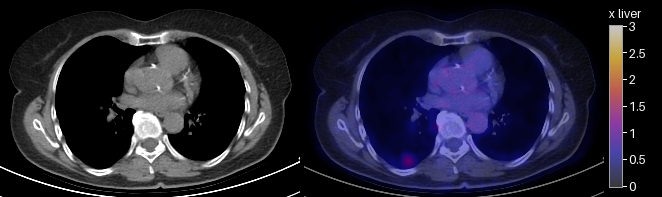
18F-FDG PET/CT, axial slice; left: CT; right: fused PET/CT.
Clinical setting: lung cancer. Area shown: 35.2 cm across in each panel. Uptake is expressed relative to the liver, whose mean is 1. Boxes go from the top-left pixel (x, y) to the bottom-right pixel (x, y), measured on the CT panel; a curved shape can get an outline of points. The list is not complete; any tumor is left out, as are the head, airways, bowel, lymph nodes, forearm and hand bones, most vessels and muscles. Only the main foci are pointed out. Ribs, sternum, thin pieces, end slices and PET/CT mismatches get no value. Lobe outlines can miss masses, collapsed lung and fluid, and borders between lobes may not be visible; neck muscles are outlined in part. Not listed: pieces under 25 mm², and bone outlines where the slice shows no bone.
Thoracic level.
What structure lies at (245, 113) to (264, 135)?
Left scapula.
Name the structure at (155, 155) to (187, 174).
Left deep back muscles, mean uptake 0.3 times the liver's.
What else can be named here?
Left atrium: (135, 92) to (183, 111); mean uptake 0.7 times the liver's
Right upper lobe: (57, 36) to (147, 93); mean uptake 0.2 times the liver's
Right deep back muscles: (122, 158) to (147, 176); mean uptake 0.4 times the liver's
Right ribs: (53, 64) to (62, 91) and (52, 106) to (55, 120) and (56, 126) to (61, 139) and (129, 140) to (135, 154) and (63, 144) to (72, 159) and (87, 168) to (112, 175)
Right lower lobe: (66, 109) to (134, 167); mean uptake 0.3 times the liver's
Right atrium: (124, 65) to (136, 83)
Right middle lobe: (56, 73) to (122, 134); mean uptake 0.2 times the liver's
Right scapula: (33, 120) to (58, 146)
Sternum: (135, 35) to (163, 44)
Left lower lobe: (168, 104) to (241, 160); mean uptake 0.3 times the liver's
Left ribs: (228, 50) to (240, 65) and (245, 81) to (249, 92) and (245, 100) to (249, 112) and (237, 120) to (244, 137) and (163, 137) to (180, 157) and (203, 150) to (228, 166)
Right ventricle: (156, 47) to (187, 73); mean uptake 0.6 times the liver's
Left upper lobe: (185, 38) to (244, 110); mean uptake 0.2 times the liver's
Vertebrae (parts of two levels): (134, 114) to (161, 139) and (156, 142) to (163, 149) and (137, 147) to (143, 150) and (136, 148) to (164, 161)
Aorta: (139, 67) to (167, 89) and (163, 113) to (183, 134); mean uptake 0.7 times the liver's